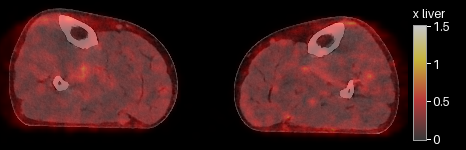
18F-FDG PET/CT, axial slice; fused image.
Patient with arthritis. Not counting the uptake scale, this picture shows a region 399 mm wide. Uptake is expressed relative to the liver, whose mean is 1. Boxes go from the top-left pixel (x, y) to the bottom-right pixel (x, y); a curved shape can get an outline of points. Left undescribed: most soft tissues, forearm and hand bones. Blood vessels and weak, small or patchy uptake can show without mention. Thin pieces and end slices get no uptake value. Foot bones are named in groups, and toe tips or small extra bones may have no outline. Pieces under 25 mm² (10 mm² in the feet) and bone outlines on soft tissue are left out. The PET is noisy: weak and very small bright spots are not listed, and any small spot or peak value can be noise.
The slice passes through the lower legs.
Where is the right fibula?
At (53, 76) to (68, 90).
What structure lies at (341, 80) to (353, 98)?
Left fibula.
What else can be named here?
Left tibia: (308, 22) to (344, 56); mean uptake 0.2 times the liver's
Right tibia: (58, 14) to (97, 49); mean uptake 0.2 times the liver's